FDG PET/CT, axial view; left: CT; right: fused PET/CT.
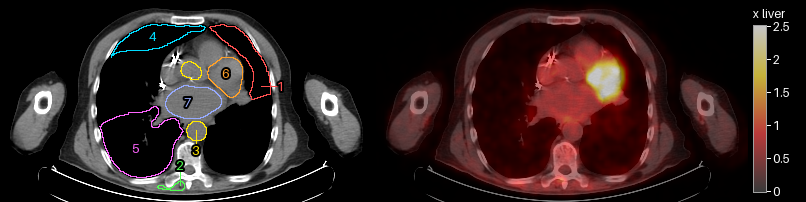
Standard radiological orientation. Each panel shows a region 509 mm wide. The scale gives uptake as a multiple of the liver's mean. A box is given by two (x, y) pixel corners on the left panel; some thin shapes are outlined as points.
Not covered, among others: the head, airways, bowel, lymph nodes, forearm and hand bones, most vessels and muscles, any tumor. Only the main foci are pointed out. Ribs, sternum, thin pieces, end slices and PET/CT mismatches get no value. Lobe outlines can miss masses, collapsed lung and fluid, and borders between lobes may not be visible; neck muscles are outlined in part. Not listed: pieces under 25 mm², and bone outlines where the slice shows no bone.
The slice passes through the chest.
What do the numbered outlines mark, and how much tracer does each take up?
1: left upper lobe, mean uptake 0.2 times the liver's
2: right deep back muscles
3: aorta, mean uptake 0.7 times the liver's
4: right upper lobe, mean uptake 0.1 times the liver's
5: right lower lobe, mean uptake 0.3 times the liver's
6: myocardium, mean uptake 2.0 times the liver's
7: left atrium, mean uptake 0.7 times the liver's
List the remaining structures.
Left lower lobe: (204, 95)-(271, 174); mean uptake 0.4 times the liver's
Right middle lobe: outline (191, 32) (198, 32) (176, 43) (161, 59) (158, 65) (156, 93) (152, 97) (153, 105) (145, 110) (128, 111) (116, 115) (99, 125) (96, 96) (103, 66) (109, 56) (111, 58) (117, 53) (127, 51) (159, 49); mean uptake 0.2 times the liver's
Right atrium: (160, 53)-(176, 84); mean uptake 0.8 times the liver's
Right ventricle: (192, 38)-(223, 66); mean uptake 0.7 times the liver's
Left deep back muscles: (192, 181)-(222, 191)
Left humerus: (321, 92)-(337, 115); mean uptake 0.3 times the liver's
Right humerus: (34, 90)-(51, 113); mean uptake 0.3 times the liver's
Sternum: (171, 16)-(204, 24)
Vertebrae (parts of two levels): (165, 143)-(211, 186) and (186, 181)-(190, 187); mean uptake 0.8 times the liver's
Right ribs: (105, 42)-(116, 59) and (93, 78)-(98, 93) and (92, 106)-(96, 118) and (95, 129)-(100, 142) and (102, 151)-(113, 170) and (133, 176)-(159, 183)
Left ribs: (249, 35)-(259, 52) and (270, 73)-(274, 89) and (271, 105)-(275, 117) and (271, 128)-(276, 140) and (264, 149)-(272, 164) and (228, 176)-(248, 181)